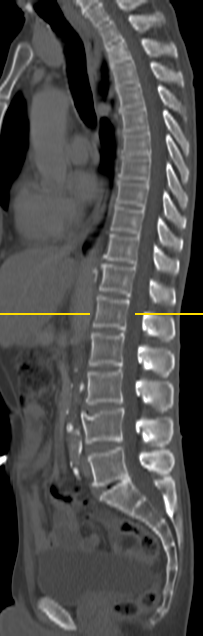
The yellow line on this side view shows where the following axial slice lies.
The slice is at L1.
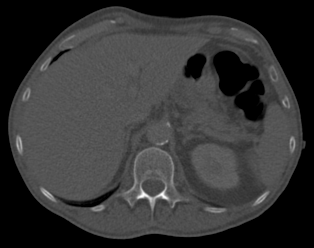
Axial CT, bone window.
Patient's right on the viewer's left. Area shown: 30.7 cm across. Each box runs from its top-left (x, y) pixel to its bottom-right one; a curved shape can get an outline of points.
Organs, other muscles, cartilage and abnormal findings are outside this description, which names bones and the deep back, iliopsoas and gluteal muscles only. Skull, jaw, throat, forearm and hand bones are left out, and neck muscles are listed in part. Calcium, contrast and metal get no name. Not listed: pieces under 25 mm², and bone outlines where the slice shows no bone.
L1 at (117, 147) to (188, 209). Left rib 8: (269, 66) to (278, 80). Left rib 9 at (282, 95) to (288, 108). Left rib 10: (289, 136) to (294, 151). The left rib 11 is at (254, 190) to (268, 205). Left rib 12: (206, 207) to (225, 212). The right rib 8 is at (40, 58) to (50, 69). Right rib 9 at (23, 87) to (30, 100). Right rib 10: (15, 135) to (22, 152). Right rib 11: (40, 187) to (54, 200). Right rib 12: (91, 204) to (104, 211). The left paraspinal muscles are at (157, 204) to (219, 229). The right paraspinal muscles are at (85, 204) to (148, 229).